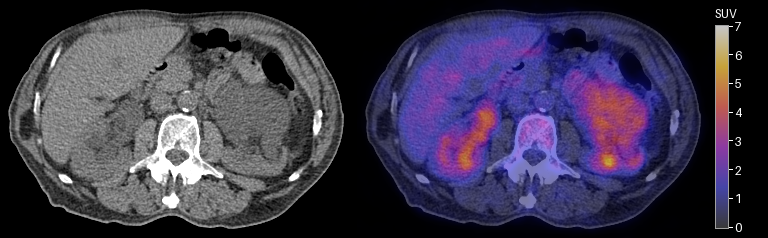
PET/CT with FDG, transverse slice; left: CT; right: fused PET/CT.
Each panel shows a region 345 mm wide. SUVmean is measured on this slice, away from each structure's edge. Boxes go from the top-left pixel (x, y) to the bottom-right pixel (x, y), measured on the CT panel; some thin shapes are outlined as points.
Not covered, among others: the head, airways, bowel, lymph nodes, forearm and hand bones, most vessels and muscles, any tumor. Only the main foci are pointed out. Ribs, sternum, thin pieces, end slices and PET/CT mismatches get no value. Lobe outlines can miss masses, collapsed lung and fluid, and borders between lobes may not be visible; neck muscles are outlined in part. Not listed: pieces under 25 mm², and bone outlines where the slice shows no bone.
Abdomen.
[{"structure": "left kidney", "location": "(226, 137) to (285, 174)", "uptake": "SUVmean 3.2, above the liver"}, {"structure": "right kidney", "location": "(71, 121) to (121, 177)", "uptake": "SUVmean 2.9, above the liver"}, {"structure": "liver", "location": "(42, 26) to (184, 163)", "uptake": "SUVmean 1.7"}, {"structure": "pancreas", "location": "(155, 64) to (185, 91)", "uptake": "SUVmean 1.2, below the liver"}, {"structure": "stomach", "location": "(166, 52) to (182, 68)"}, {"structure": "aorta", "location": "(177, 90) to (198, 109)", "uptake": "SUVmean 1.4, below the liver"}, {"structure": "inferior vena cava", "location": "(151, 94) to (171, 111)", "uptake": "SUVmean 1.4, below the liver"}, {"structure": "left deep back muscles", "location": "(182, 178) to (244, 217)", "uptake": "SUVmean 0.7"}, {"structure": "right deep back muscles", "location": "(102, 175) to (165, 213)", "uptake": "SUVmean 0.6"}, {"structure": "left psoas", "location": "(203, 123) to (222, 160)", "uptake": "SUVmean 0.6"}, {"structure": "right psoas", "location": "(134, 120) to (154, 154)", "uptake": "SUVmean 0.8"}, {"structure": "vertebrae (parts of two levels)", "location": "outline (173, 115) (194, 118) (199, 135) (198, 154) (221, 177) (208, 173) (192, 181) (192, 172) (187, 166) (173, 177) (170, 168) (163, 165) (158, 180) (146, 166) (131, 170) (132, 166) (155, 153) (162, 123) and (160, 167) to (167, 179) and (182, 167) to (191, 182) and (163, 194) to (178, 206)", "uptake": "SUVmean 2.0"}, {"structure": "right rib", "location": "(58, 174) to (70, 182)"}, {"structure": "left ribs", "location": "(314, 110) to (321, 133) and (291, 172) to (299, 179)"}]
Increased uptake in or close to the left kidney lies at (244, 153) to (257, 167); peak SUV 5.6 in this picture. On PET there is increased uptake at (102, 143) to (114, 167), in or next to the right kidney (peak SUV 4.9 in this picture).
There is also increased uptake at (116, 112) to (134, 139) (peak SUV 4.6 in this picture).